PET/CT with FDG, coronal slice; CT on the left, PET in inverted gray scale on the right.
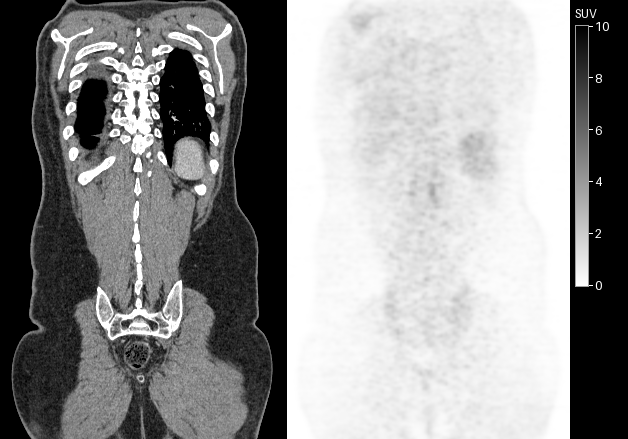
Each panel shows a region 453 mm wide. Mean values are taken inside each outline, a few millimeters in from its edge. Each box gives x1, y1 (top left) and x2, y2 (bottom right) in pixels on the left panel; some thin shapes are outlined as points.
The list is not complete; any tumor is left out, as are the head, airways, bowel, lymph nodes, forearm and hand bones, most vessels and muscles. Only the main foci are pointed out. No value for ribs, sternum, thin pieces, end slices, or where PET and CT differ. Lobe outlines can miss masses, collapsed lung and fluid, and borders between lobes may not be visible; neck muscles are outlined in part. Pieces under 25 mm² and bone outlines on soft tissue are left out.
The plane lies in the back part of the trunk.
[{"structure": "left lower lobe", "location": "x1=160 y1=49 x2=209 y2=159", "uptake": "SUVmean about 1.1"}, {"structure": "right lower lobe", "location": "x1=75 y1=70 x2=105 y2=143", "uptake": "SUVmean about 1.5"}, {"structure": "spleen", "location": "x1=174 y1=139 x2=203 y2=179", "uptake": "SUVmean about 2.2"}, {"structure": "left deep back muscles", "location": "x1=140 y1=157 x2=189 y2=310 and x1=140 y1=25 x2=159 y2=63", "uptake": "SUVmean about 1.1"}, {"structure": "right deep back muscles", "location": "x1=82 y1=141 x2=134 y2=312 and x1=115 y1=26 x2=135 y2=65", "uptake": "SUVmean about 1.1"}, {"structure": "left gluteus maximus", "location": "x1=151 y1=291 x2=236 y2=438", "uptake": "SUVmean about 0.6"}, {"structure": "right gluteus maximus", "location": "x1=68 y1=298 x2=128 y2=438", "uptake": "SUVmean about 0.6"}, {"structure": "left ilium", "location": "x1=163 y1=280 x2=181 y2=329", "uptake": "SUVmean about 1.6"}, {"structure": "right ilium", "location": "x1=96 y1=287 x2=112 y2=325", "uptake": "SUVmean about 1.6"}, {"structure": "sacrum and coccyx", "location": "x1=107 y1=298 x2=171 y2=339 and x1=137 y1=375 x2=143 y2=381", "uptake": "SUVmean about 1.3"}, {"structure": "left scapula", "location": "outline 228,23 230,31 220,38 215,46 216,58 222,76 221,91 220,73 215,60 213,42 201,31 188,28 188,26 197,27 208,36 217,36"}, {"structure": "right scapula", "location": "outline 54,29 63,37 74,36 79,32 91,29 90,32 74,36 69,42 59,77 58,73 65,47 61,42 53,40 51,33", "uptake": "SUVmean about 1.0"}, {"structure": "vertebrae (parts of 15 levels)", "location": "x1=136 y1=28 x2=139 y2=35 and x1=135 y1=42 x2=140 y2=51 and x1=152 y1=49 x2=157 y2=55 and x1=132 y1=55 x2=142 y2=65 and x1=115 y1=62 x2=126 y2=71 and x1=127 y1=64 x2=157 y2=80 and x1=117 y1=81 x2=153 y2=97 and x1=137 y1=96 x2=152 y2=113 and x1=118 y1=97 x2=135 y2=115 and x1=116 y1=114 x2=152 y2=133 and x1=132 y1=134 x2=153 y2=153 and x1=120 y1=135 x2=128 y2=142 and x1=134 y1=158 x2=140 y2=170 and x1=148 y1=171 x2=150 y2=175 and x1=134 y1=178 x2=140 y2=194 and x1=134 y1=201 x2=138 y2=220 and x1=132 y1=224 x2=139 y2=241 and x1=134 y1=244 x2=140 y2=261 and x1=136 y1=264 x2=140 y2=278 and x1=134 y1=280 x2=140 y2=293", "uptake": "SUVmean about 1.5"}, {"structure": "right ribs", "location": "outline 101,42 113,42 115,45 113,48 92,50 76,58 82,47 and x1=99 y1=56 x2=117 y2=67 and x1=70 y1=62 x2=87 y2=76 and x1=112 y1=74 x2=120 y2=83 and x1=70 y1=79 x2=81 y2=91 and x1=113 y1=92 x2=120 y2=101 and x1=66 y1=102 x2=75 y2=113 and x1=112 y1=109 x2=120 y2=123 and x1=64 y1=126 x2=72 y2=138 and x1=109 y1=128 x2=119 y2=136 and x1=70 y1=147 x2=77 y2=159 and outline 111,156 114,159 106,168 99,171 86,183 82,183 79,179 82,172 93,169 104,159"}, {"structure": "left ribs", "location": "outline 172,32 180,32 185,36 191,37 196,41 200,48 197,48 196,46 181,39 171,37 169,34 and x1=158 y1=45 x2=173 y2=53 and x1=193 y1=54 x2=206 y2=65 and x1=156 y1=60 x2=164 y2=70 and x1=199 y1=70 x2=209 y2=80 and x1=152 y1=74 x2=158 y2=83 and x1=203 y1=83 x2=212 y2=95 and x1=150 y1=92 x2=157 y2=101 and x1=205 y1=103 x2=212 y2=115 and x1=151 y1=109 x2=158 y2=118 and x1=154 y1=128 x2=161 y2=136 and x1=209 y1=132 x2=217 y2=144 and x1=157 y1=152 x2=166 y2=164 and x1=209 y1=159 x2=216 y2=171 and x1=195 y1=184 x2=204 y2=193"}]